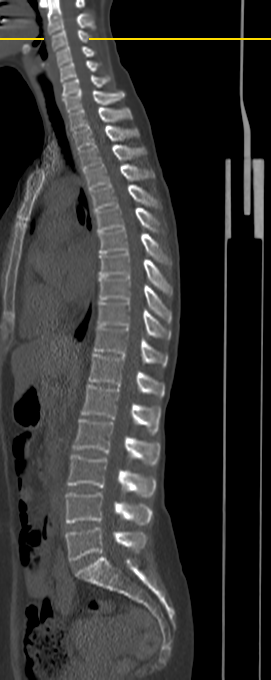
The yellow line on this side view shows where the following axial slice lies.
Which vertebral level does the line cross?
The line crosses the C3 vertebral body.
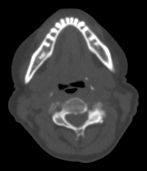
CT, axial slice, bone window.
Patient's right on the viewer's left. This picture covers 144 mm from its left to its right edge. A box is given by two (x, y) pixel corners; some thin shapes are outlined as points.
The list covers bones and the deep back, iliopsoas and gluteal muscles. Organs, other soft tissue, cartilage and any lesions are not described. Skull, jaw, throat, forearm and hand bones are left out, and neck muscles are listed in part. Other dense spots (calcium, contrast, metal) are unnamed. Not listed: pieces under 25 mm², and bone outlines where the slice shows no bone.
The C3 vertebra is at (48, 98)-(104, 138).